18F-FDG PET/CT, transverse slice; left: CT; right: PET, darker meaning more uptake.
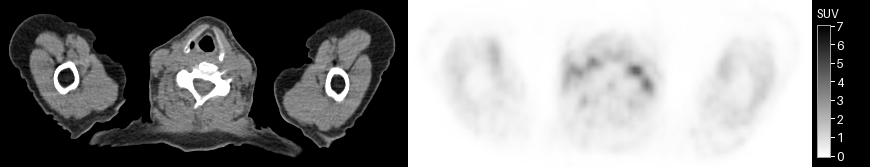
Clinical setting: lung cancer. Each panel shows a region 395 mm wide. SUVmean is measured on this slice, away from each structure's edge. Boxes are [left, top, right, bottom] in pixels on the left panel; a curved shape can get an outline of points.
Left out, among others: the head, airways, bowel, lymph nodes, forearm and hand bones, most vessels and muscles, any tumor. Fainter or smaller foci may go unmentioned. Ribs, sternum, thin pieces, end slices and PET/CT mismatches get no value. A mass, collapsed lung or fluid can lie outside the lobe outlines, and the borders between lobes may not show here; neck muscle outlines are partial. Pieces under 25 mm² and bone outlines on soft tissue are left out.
Middle of the neck.
| Structure | Location | Uptake |
|---|---|---|
| left humerus | [326, 67, 348, 101] | SUVmean about 0.4 |
| right humerus | [54, 61, 78, 94] | SUVmean about 0.3 |
| cervical vertebrae (parts of two levels) | [198, 62, 216, 70] and outline 194,69 209,77 224,71 219,78 230,79 227,93 212,94 195,107 197,100 194,94 178,84 177,79 178,72 191,74 | SUVmean about 0.9 |
Focal uptake in the middle of the neck, left of the midline, next to the spine, at [220, 65, 243, 90]: peak SUV 4.3 in this picture. There is a focus of increased uptake in the middle of the neck, right of the midline, next to the spine (peak SUV 3.2 in this picture), at [180, 58, 190, 67]. There is a focus of increased uptake in the middle of the neck, right of the midline, next to the spine (peak SUV 3.0 in this picture), at [163, 67, 174, 75].